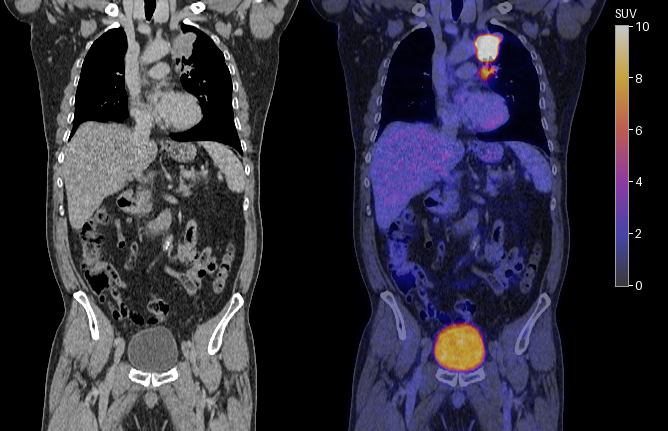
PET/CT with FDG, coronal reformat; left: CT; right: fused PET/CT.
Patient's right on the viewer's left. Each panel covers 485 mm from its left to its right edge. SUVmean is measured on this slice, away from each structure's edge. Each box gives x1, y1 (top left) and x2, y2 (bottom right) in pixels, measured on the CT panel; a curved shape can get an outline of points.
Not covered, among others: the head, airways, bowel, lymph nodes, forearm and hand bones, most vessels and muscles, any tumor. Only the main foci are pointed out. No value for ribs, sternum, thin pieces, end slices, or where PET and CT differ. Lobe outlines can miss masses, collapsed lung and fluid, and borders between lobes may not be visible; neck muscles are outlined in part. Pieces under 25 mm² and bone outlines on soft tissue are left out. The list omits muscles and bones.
The plane lies in the middle of the trunk.
Left adrenal: x1=179 y1=176 x2=191 y2=196. Liver, x1=63 y1=122 x2=156 y2=228, mean SUV 2.3. Lower lobe of the left lung x1=169 y1=107 x2=241 y2=155: mean SUV 0.3. Lower lobe of the right lung: x1=94 y1=116 x2=123 y2=121 and x1=70 y1=124 x2=78 y2=136. Middle lobe of the right lung, x1=74 y1=88 x2=128 y2=125, mean SUV 0.4. Upper lobe of the left lung x1=181 y1=24 x2=231 y2=117: mean SUV 0.5. The upper lobe of the right lung is at x1=75 y1=28 x2=126 y2=100, mean SUV 0.3. Pancreas, x1=135 y1=191 x2=151 y2=216, mean SUV 1.8. Spleen x1=198 y1=142 x2=243 y2=192: mean SUV 1.9. Stomach with its contents, x1=165 y1=142 x2=196 y2=162, mean SUV 2.2. Heart muscle outline 177,92 189,92 200,103 201,121 187,130 173,130 165,125 165,120 169,124 175,124 176,126 186,124 194,115 190,101 183,96 177,96: mean SUV 2.2. Left atrium x1=153 y1=92 x2=175 y2=117: mean SUV 2.1. The right atrium is at x1=130 y1=97 x2=154 y2=125, mean SUV 1.9. Left ventricle x1=166 y1=96 x2=193 y2=125: mean SUV 2.2. The aorta is at x1=141 y1=41 x2=168 y2=63 and x1=163 y1=234 x2=172 y2=248, mean SUV 1.5. The left iliac or femoral artery is at x1=187 y1=341 x2=190 y2=346. Right iliac or femoral artery: x1=115 y1=337 x2=120 y2=344. The left iliac or femoral vein is at x1=181 y1=341 x2=187 y2=357. The right iliac or femoral vein is at x1=113 y1=339 x2=123 y2=364, mean SUV 1.0. IVC, x1=133 y1=122 x2=151 y2=145, mean SUV 1.5. The portal or splenic vein is at x1=181 y1=171 x2=207 y2=179 and x1=133 y1=172 x2=140 y2=179 and x1=110 y1=167 x2=114 y2=168. The pulmonary artery is at x1=146 y1=64 x2=168 y2=80, mean SUV 1.6.
Increased uptake in the chest, left of the midline, next to the upper lobe of the left lung and the aorta covers x1=166 y1=34 x2=194 y2=81 (peak above the display maximum of SUV 10).
Further areas of uptake in the abdomen or pelvis: x1=126 y1=322 x2=177 y2=370; SUV up to 9.2 here.